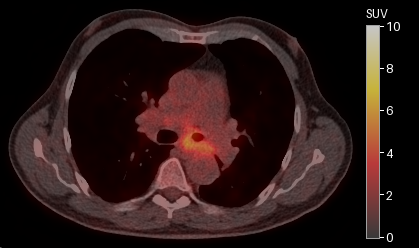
FDG PET/CT, axial view; fused image.
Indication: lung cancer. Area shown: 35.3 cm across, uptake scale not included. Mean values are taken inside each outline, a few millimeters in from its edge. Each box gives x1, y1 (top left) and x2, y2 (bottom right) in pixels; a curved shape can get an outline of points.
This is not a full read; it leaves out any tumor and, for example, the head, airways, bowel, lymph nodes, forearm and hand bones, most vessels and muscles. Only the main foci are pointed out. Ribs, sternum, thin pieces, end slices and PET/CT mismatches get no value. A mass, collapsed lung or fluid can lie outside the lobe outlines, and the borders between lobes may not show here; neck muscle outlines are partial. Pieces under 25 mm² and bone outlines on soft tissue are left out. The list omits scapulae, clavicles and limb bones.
Thoracic level.
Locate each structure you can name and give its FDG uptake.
Anatomy and uptake:
- Lower lobe of the left lung: x1=200 y1=165 x2=268 y2=206; mean SUV 0.6
- Lower lobe of the right lung: x1=75 y1=139 x2=169 y2=201; mean SUV 0.6
- Upper lobe of the left lung: x1=209 y1=39 x2=293 y2=180; mean SUV 0.4
- Upper lobe of the right lung: x1=69 y1=31 x2=204 y2=156; mean SUV 0.4
- Aorta: x1=186 y1=151 x2=219 y2=184 and x1=169 y1=71 x2=198 y2=98; mean SUV 1.6
- Pulmonary artery: outline 209,76 221,79 221,123 231,148 227,155 220,155 215,150 199,123 168,127 154,123 152,119 157,114 187,108 202,93; mean SUV 1.8
- Left paraspinal muscles: x1=175 y1=208 x2=208 y2=224; mean SUV 0.8
- Right paraspinal muscles: x1=135 y1=205 x2=165 y2=223; mean SUV 0.8
- Sternum: x1=177 y1=31 x2=207 y2=42
- Vertebrae (parts of two levels): x1=155 y1=158 x2=188 y2=191 and x1=155 y1=195 x2=163 y2=200 and x1=176 y1=196 x2=188 y2=203 and x1=152 y1=198 x2=189 y2=212; mean SUV 1.8
- Right ribs: x1=66 y1=71 x2=74 y2=99 and x1=65 y1=128 x2=70 y2=152 and x1=75 y1=173 x2=88 y2=195 and x1=120 y1=185 x2=155 y2=210
- Left ribs: x1=294 y1=107 x2=299 y2=132 and x1=282 y1=151 x2=290 y2=169 and x1=255 y1=185 x2=273 y2=206 and x1=188 y1=188 x2=221 y2=213
Focal uptake in the chest, left of the midline, next to the pulmonary artery and the aorta, at x1=179 y1=128 x2=213 y2=152: SUV up to 5.6 here.